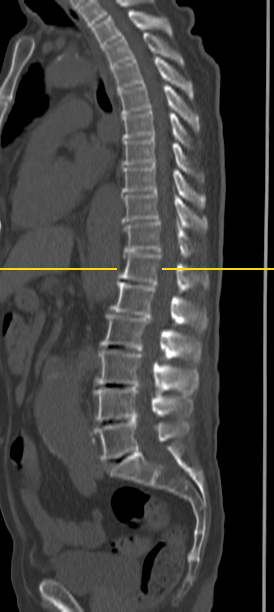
Sagittal CT along the spine; the yellow line, broken over the vertebra, marks the level of the next picture.
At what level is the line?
Level: T12.
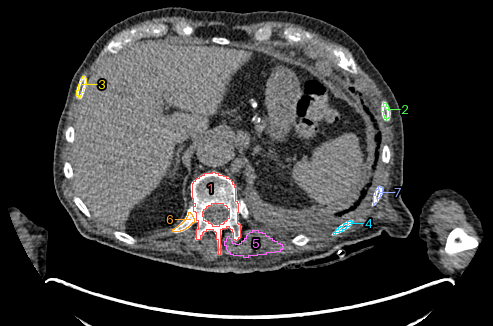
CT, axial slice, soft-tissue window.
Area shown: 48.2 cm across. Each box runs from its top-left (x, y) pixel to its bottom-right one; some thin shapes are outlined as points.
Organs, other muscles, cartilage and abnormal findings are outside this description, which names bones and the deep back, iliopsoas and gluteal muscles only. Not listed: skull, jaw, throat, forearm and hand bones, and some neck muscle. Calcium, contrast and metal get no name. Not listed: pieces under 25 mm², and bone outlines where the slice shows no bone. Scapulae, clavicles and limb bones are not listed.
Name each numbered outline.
1: T12 vertebra
2: left 7th rib
3: right 7th rib
4: left 10th rib
5: left deep back muscles
6: right 12th rib
7: left 9th rib
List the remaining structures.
Left 6th rib: (335, 52) to (354, 71)
Left 8th rib: (383, 146) to (389, 162)
Left 11th rib: (293, 236) to (308, 245)
Left 12th rib: (241, 208) to (247, 217)
Right 8th rib: (67, 127) to (72, 140)
Right 9th rib: (64, 163) to (71, 177)
Right 10th rib: (75, 198) to (89, 215)
Right 11th rib: (115, 232) to (132, 242)
Right deep back muscles: (162, 233) to (214, 255)